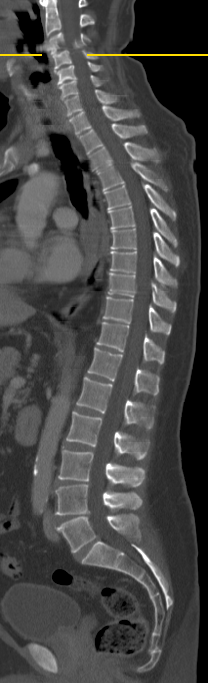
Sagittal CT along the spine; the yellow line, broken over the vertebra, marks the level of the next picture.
Level: C4.
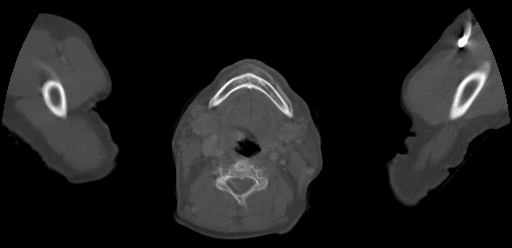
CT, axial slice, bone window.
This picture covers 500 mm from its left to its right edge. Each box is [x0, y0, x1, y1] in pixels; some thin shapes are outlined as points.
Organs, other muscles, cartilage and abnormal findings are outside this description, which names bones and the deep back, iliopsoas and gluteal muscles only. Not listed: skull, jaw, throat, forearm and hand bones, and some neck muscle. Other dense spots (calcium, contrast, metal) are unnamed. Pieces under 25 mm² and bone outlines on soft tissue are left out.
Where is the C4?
At [214, 161, 268, 206].
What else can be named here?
Right humerus: [42, 73, 66, 118]